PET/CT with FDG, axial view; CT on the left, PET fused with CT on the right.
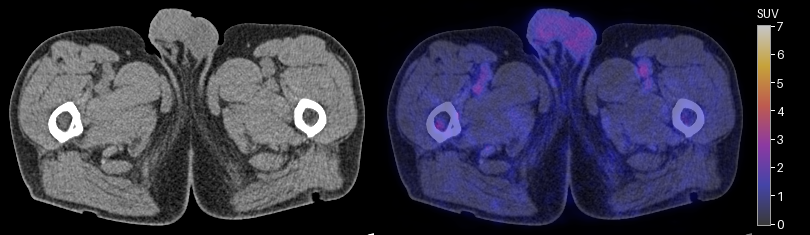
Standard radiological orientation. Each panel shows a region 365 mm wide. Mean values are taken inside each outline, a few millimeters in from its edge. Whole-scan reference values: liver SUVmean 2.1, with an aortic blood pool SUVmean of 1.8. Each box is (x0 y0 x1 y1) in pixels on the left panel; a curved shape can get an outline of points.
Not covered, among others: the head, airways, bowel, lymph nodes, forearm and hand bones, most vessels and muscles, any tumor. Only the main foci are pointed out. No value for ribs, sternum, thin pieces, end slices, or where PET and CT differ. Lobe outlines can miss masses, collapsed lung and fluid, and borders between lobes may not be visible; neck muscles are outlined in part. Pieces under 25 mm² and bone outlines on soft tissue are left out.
Level of the upper thighs, below the pelvic bones.
| Structure | Location | Uptake |
|---|---|---|
| left gluteus maximus | (256 148 335 196) | mean SUV 0.8 |
| right gluteus maximus | (44 154 149 211) | mean SUV 0.8 |
| left femur | (294 98 325 136) | mean SUV 1.3 |
| right femur | (48 102 82 142) | mean SUV 1.3 |